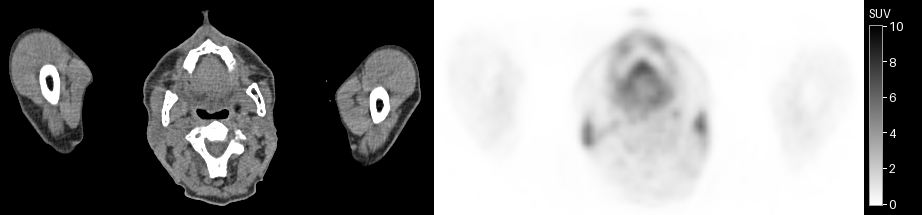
[18F]FDG PET/CT, axial view; CT on the left, PET in inverted gray scale on the right.
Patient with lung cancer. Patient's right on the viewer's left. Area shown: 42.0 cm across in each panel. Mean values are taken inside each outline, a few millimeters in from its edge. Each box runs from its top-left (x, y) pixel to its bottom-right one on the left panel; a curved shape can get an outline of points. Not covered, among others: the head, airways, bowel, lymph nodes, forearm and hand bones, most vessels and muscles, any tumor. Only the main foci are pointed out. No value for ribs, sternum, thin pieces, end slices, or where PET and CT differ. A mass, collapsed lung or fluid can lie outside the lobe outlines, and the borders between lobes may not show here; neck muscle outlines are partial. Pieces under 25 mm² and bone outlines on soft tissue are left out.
Level of the upper cervical spine.
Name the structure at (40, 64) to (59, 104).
Right humerus, mean SUV 0.5.
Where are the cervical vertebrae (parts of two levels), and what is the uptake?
Outline (212, 122) (222, 124) (226, 132) (223, 138) (202, 138) (210, 156) (220, 158) (230, 142) (240, 149) (226, 159) (225, 175) (214, 177) (210, 177) (206, 159) (187, 140) (187, 135) (195, 127) (206, 127) and (235, 130) to (245, 138) and (232, 142) to (242, 151); mean SUV 1.8.
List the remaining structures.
Left humerus: (370, 86) to (389, 123); mean SUV 0.4
Increased uptake at the level of the upper neck, near the midline, in front of the spine covers (176, 57) to (240, 122) (SUV up to 6.8 here). There is a focus of increased uptake at the level of the upper neck, far left of the midline (SUV up to 5.7 here), at (259, 112) to (273, 142). There is a focus of increased uptake at the level of the upper neck, far right of the midline (SUV up to 5.0 here), at (148, 119) to (162, 147). Focal uptake at the level of the upper neck, over 4 cm in front of the spine, near the midline, at (208, 36) to (231, 56): SUV up to 3.9 here. Focal uptake at the level of the upper neck, over 4 cm in front of the spine, at (182, 37) to (198, 58): SUV up to 3.8 here. Focal uptake at the level of the upper neck, left of the midline, in front of the spine, at (238, 110) to (244, 117): SUV up to 3.2 here.